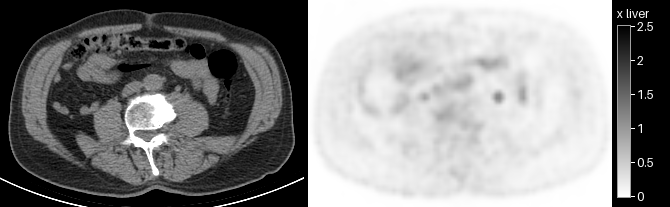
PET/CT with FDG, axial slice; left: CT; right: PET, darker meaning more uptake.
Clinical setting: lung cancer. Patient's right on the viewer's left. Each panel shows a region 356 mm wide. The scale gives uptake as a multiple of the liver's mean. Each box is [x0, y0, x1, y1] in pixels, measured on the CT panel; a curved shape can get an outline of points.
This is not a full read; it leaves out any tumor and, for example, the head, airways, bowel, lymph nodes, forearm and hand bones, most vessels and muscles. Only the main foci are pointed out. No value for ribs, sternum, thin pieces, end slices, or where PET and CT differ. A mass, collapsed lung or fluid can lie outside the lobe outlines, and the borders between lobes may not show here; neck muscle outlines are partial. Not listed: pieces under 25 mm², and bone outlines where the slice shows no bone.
Abdomen.
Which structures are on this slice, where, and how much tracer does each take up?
Aorta, [143, 73, 163, 89], mean uptake 0.7 times the liver's. The inferior vena cava is at [123, 81, 142, 95]. Left deep back muscles, [157, 143, 211, 180], mean uptake 0.2 times the liver's. Right deep back muscles, [95, 151, 148, 182], mean uptake 0.3 times the liver's. Left psoas, [173, 94, 205, 135], mean uptake 0.2 times the liver's. The right psoas is at [95, 101, 121, 140], mean uptake 0.3 times the liver's. Vertebrae (parts of two levels), [123, 100, 165, 174] and [161, 136, 165, 141], mean uptake 0.7 times the liver's.